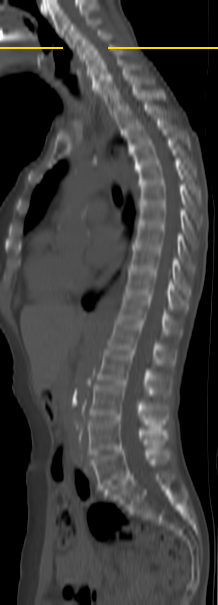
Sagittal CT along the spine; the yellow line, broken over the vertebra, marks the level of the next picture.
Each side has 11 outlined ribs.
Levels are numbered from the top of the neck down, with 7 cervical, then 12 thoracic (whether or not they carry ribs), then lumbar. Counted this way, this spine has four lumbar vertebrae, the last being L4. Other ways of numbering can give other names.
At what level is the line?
The line crosses the C4 vertebral body.
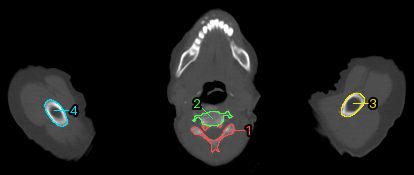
CT, axial slice, bone window.
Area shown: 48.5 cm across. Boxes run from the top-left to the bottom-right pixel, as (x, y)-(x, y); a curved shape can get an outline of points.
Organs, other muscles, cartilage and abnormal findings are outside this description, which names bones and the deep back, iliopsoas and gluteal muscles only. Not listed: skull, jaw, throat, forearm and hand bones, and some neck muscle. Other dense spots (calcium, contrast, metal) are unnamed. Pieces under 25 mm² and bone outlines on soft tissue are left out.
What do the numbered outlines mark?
1: C5 vertebra
2: C4 vertebra
3: left humerus
4: right humerus